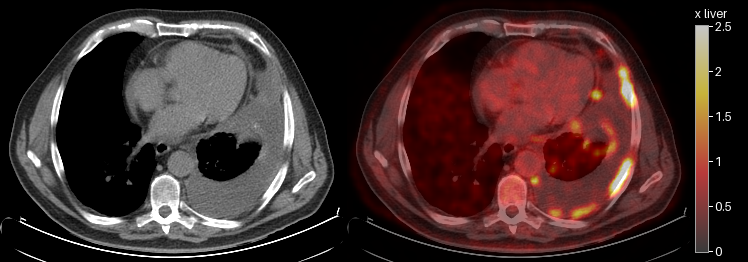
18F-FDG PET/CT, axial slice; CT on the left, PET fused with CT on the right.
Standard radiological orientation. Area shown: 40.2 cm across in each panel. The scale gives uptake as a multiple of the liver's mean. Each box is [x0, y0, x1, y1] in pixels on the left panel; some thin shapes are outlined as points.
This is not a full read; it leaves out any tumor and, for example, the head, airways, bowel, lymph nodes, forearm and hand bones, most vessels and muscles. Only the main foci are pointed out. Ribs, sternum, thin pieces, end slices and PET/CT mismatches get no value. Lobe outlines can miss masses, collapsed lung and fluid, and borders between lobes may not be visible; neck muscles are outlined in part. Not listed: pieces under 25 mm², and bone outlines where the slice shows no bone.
The slice passes through the chest.
Lower lobe of the right lung [57, 121, 156, 215]: about 0.4 x liver. Middle lobe of the right lung, [58, 33, 140, 129], about 0.3 x liver. Heart muscle outline 219,54 236,56 243,62 246,85 234,112 221,122 209,123 205,119 225,109 236,94 240,79 237,65 227,60 219,61 197,84 180,85 205,60: about 0.5 x liver. Left atrium [150, 104, 203, 141]: about 0.6 x liver. Right atrium, [124, 70, 163, 113], about 0.6 x liver. Left ventricle [178, 61, 239, 118]: about 0.7 x liver. Right ventricle [152, 42, 218, 85]: about 0.6 x liver. The aorta is at [167, 151, 196, 177], about 0.7 x liver. Left paraspinal muscles, [171, 224, 207, 238], about 0.5 x liver. Right paraspinal muscles: [126, 223, 160, 235]. Left scapula: [292, 171, 314, 191]. The right scapula is at [27, 151, 40, 166]. Sternum: [156, 23, 189, 35]. Vertebrae (parts of two levels) [136, 175, 193, 228] and [162, 224, 168, 232]: about 0.9 x liver. The right ribs are at [77, 41, 97, 59] and [51, 89, 62, 125] and [52, 146, 63, 178] and [88, 216, 122, 224]. Left ribs at [250, 36, 269, 55] and [284, 95, 293, 146] and outline 282,170 285,172 277,190 266,204 258,210 263,202 263,196 and outline 181,201 197,214 213,220 231,221 236,225 219,227 195,221 187,211 180,208.
There is a focus of increased uptake in the chest, left of the midline, next to a left rib (peak above the display maximum of 2.5 x liver), at [271, 67, 287, 106]. A focus of increased uptake lies in the chest, left of the midline, next to a left rib, at [262, 158, 285, 194]; peak above the display maximum of 2.5 x liver. There is a focus of increased uptake in the chest, left of the midline, next to the heart muscle (up to 2.1 x liver), at [247, 90, 254, 99]. A focus of increased uptake lies in the chest, left of the midline, next to the aorta, at [184, 178, 190, 183]; up to 2.0 x liver. There is a focus of increased uptake in the chest, left of the midline (up to 1.9 x liver), at [226, 208, 243, 217]. Focal uptake in the chest, left of the midline, next to a left rib, at [204, 211, 212, 215]: up to 1.6 x liver.